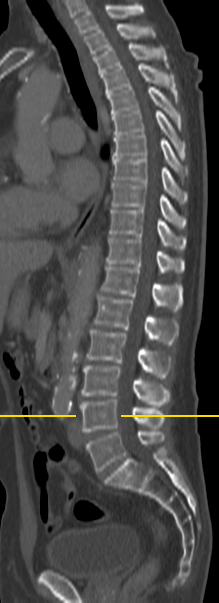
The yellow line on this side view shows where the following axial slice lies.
The slice is at L4.
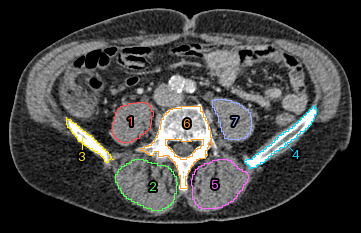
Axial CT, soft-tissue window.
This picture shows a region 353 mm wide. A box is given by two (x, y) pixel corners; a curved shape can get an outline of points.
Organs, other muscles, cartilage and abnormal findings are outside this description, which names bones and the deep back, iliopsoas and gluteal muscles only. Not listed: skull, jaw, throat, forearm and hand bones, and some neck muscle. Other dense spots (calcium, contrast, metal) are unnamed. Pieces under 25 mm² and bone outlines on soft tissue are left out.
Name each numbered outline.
1: right psoas muscle
2: right paraspinal muscles
3: right iliac bone
4: left iliac bone
5: left paraspinal muscles
6: L4
7: left psoas muscle